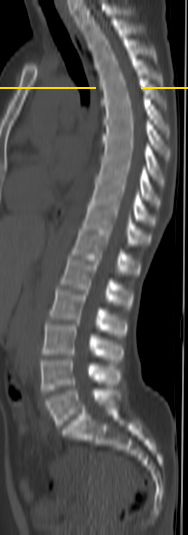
Sagittal CT along the spine; the yellow line, broken over the vertebra, marks the level of the next picture.
The line crosses the T5 vertebral body.
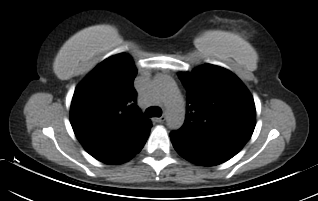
Axial CT, soft-tissue window.
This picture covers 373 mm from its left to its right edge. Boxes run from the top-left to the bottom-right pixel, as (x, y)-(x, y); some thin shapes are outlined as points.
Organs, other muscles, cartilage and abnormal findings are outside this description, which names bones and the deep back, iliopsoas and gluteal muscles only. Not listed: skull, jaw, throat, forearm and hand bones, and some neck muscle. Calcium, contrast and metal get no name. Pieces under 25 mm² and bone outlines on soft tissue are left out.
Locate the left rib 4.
At (252, 121)-(260, 141).
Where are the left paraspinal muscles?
At (162, 165)-(187, 179).
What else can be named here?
Right rib 3: (66, 86)-(73, 108)
Sternum: (141, 56)-(187, 69)
Left rib 2: (213, 61)-(227, 68)
Right rib 4: (65, 119)-(74, 139)
Left rib 3: (253, 93)-(260, 114)
T5: (147, 127)-(169, 153) and (143, 158)-(175, 173)
Left scapula: (228, 129)-(278, 175)
Right paraspinal muscles: (129, 164)-(153, 179)
Right rib 2: (103, 50)-(116, 58)
Right rib 5: (82, 151)-(100, 166)
Left rib 5: (219, 152)-(243, 169)
Right scapula: outline (48, 127) (52, 128) (54, 138) (59, 148) (69, 157) (85, 166) (93, 175) (88, 174) (83, 167) (67, 157) (57, 148) (54, 141) (43, 132) (43, 129)